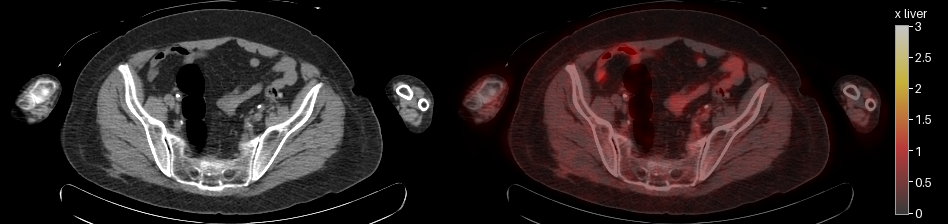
[18F]FDG PET/CT, axial view; left: CT; right: fused PET/CT.
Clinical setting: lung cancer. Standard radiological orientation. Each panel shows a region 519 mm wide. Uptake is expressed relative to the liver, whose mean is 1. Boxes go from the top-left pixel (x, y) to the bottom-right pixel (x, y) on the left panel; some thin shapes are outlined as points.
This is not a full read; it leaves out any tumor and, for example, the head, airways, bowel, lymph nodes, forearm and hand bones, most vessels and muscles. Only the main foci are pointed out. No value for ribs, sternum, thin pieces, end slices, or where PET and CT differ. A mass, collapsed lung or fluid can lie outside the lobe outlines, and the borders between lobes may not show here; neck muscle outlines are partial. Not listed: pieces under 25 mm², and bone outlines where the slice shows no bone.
Pelvis.
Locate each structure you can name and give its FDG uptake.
On this slice:
Left iliac artery: (257, 105) to (263, 110)
Right iliac artery: (176, 94) to (180, 100)
Left iliac vein: (251, 112) to (262, 121)
Right iliac vein: (175, 105) to (179, 113)
Left paraspinal muscles: (226, 190) to (233, 193)
Right paraspinal muscles: (185, 185) to (200, 191)
Left gluteus maximus: outline (322, 149) (329, 154) (316, 169) (261, 192) (252, 193) (256, 185) (286, 161); about 0.3 x liver
Right gluteus maximus: outline (103, 130) (138, 153) (174, 186) (153, 183) (115, 166) (104, 146); about 0.3 x liver
Left gluteus medius: outline (331, 97) (339, 100) (342, 109) (341, 128) (336, 141) (279, 158) (288, 144) (321, 119); about 0.3 x liver
Right gluteus medius: outline (106, 82) (112, 85) (119, 112) (146, 141) (148, 153) (103, 128) (99, 123) (98, 94); about 0.4 x liver
Left gluteus minimus: outline (321, 90) (326, 90) (330, 96) (318, 117) (291, 137) (291, 134) (309, 117) (316, 96)
Right gluteus minimus: outline (117, 75) (122, 81) (125, 101) (138, 120) (140, 128) (123, 112) (118, 103) (114, 81)
Left iliopsoas muscle: outline (310, 82) (313, 87) (298, 109) (285, 121) (268, 125) (266, 109) (289, 106) (300, 90); about 0.3 x liver
Right iliopsoas muscle: (135, 82) to (174, 119); about 0.3 x liver
Left iliac bone: outline (318, 84) (321, 85) (308, 118) (285, 138) (266, 170) (253, 180) (252, 170) (258, 138) (268, 128) (291, 118); about 0.4 x liver
Right iliac bone: outline (120, 65) (127, 66) (140, 106) (163, 124) (166, 132) (164, 141) (169, 154) (169, 171) (166, 174) (154, 158) (143, 124) (126, 102) (125, 80) (118, 69); about 0.4 x liver
Sacrum: (167, 134) to (257, 190); about 0.4 x liver